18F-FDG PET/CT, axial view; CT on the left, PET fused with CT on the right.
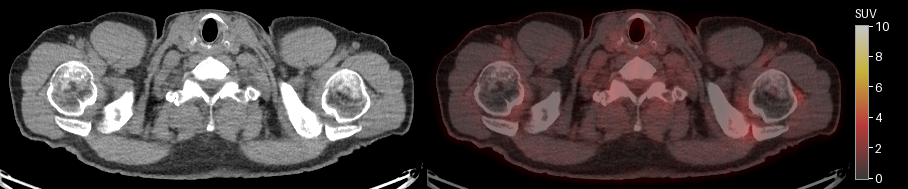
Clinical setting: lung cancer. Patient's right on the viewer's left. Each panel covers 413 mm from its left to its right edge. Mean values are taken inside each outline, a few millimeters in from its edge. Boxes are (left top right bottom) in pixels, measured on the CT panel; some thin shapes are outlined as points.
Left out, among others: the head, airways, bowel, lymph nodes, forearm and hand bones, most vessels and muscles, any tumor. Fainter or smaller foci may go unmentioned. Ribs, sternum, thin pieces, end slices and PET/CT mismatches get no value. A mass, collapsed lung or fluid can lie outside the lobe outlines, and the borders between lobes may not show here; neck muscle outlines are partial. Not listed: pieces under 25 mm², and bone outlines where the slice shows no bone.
Lower neck.
The left deep back muscles (part) are at (217 100 242 134), SUVmean about 1.1. Right deep back muscles (part), (174 100 203 131), SUVmean about 1.0. The left clavicle is at (282 85 321 136), SUVmean about 1.1. The right clavicle is at (99 92 132 132), SUVmean about 0.6. Left humerus (322 70 369 123): SUVmean about 0.5. The right humerus is at (48 61 96 117), SUVmean about 0.5. The left scapula is at (325 123 359 139), SUVmean about 0.9. Right scapula, (56 116 90 135), SUVmean about 0.8. The vertebrae (parts of two levels) are at (191 58 228 78) and (184 82 224 105) and (222 83 247 103) and (175 88 189 104) and (207 121 212 129), SUVmean about 1.4. Right rib at (166 92 173 100). Left rib: (246 86 259 98).